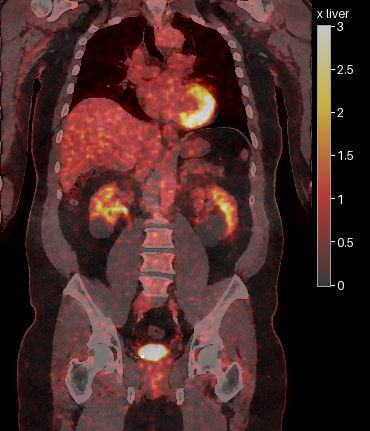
18F-FDG PET/CT, coronal reformat; PET fused with CT.
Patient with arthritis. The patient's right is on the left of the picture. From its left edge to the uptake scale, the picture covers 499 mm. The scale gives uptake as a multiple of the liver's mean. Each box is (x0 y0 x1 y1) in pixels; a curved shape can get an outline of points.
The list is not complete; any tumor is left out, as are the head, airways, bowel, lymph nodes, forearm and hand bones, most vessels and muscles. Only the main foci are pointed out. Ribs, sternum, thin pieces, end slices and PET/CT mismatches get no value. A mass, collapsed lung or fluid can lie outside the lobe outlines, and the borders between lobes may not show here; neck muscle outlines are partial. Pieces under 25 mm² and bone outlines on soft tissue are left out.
The plane lies in the middle of the trunk.
| Structure | Location | Uptake |
|---|---|---|
| left adrenal gland | (180 174 187 184) | - |
| urinary bladder | (142 347 165 356) | peak above 3 times the liver's mean, the top of the scale |
| left kidney | (207 185 237 236) and (196 189 204 200) | mean uptake 1.1 times the liver's |
| right kidney | (89 182 120 236) | mean uptake 0.9 times the liver's |
| liver | (60 96 162 190) | here 1.0 times the whole liver's mean |
| left lower lobe | outline 218,116 237,117 246,121 249,138 242,130 233,125 208,125 | - |
| right lower lobe | outline 86,95 116,95 126,99 134,97 139,108 148,118 129,113 118,101 104,95 85,96 69,109 72,101 | - |
| right middle lobe | (72 72 134 100) | mean uptake 0.3 times the liver's |
| left upper lobe | (171 16 246 120) | mean uptake 0.3 times the liver's |
| right upper lobe | (77 15 144 75) | mean uptake 0.2 times the liver's |
| pancreas | (183 159 223 176) | mean uptake 0.6 times the liver's |
| spleen | (241 150 247 158) | - |
| stomach | (179 136 209 156) | mean uptake 0.6 times the liver's |
| myocardium | outline 192,86 201,86 209,92 215,101 215,111 208,123 196,128 186,128 176,123 175,120 195,122 203,119 208,110 207,102 201,94 186,93 | mean uptake 2.4 times the liver's |
| left atrium | (141 76 185 119) | mean uptake 0.9 times the liver's |
| right atrium | (145 106 151 111) | - |
| left ventricle | (176 94 207 121) | mean uptake 1.7 times the liver's |
| aorta | (158 159 174 211) and (158 27 183 45) | mean uptake 0.9 times the liver's |
| left iliac vein | (171 304 174 306) | - |
| right iliac vein | (134 296 142 311) | - |
| inferior vena cava | (135 159 151 180) and (147 121 159 141) | mean uptake 0.8 times the liver's |
| portal and splenic vein | (182 170 187 173) | - |
| pulmonary artery | (136 66 157 76) and (169 55 184 66) | mean uptake 0.8 times the liver's |
| left gluteus medius | (230 299 251 360) | mean uptake 0.3 times the liver's |
| right gluteus medius | (53 297 76 366) | mean uptake 0.2 times the liver's |
| left gluteus minimus | (220 309 235 359) | mean uptake 0.3 times the liver's |
| right gluteus minimus | (71 302 90 358) | mean uptake 0.3 times the liver's |
| left iliopsoas | (173 216 228 321) | mean uptake 0.2 times the liver's |
| right iliopsoas | (82 220 140 321) | mean uptake 0.2 times the liver's |
| left ilium and acetabulum | outline 234,275 237,275 242,280 248,294 245,298 233,300 221,316 217,331 223,342 221,349 208,348 199,353 196,351 193,354 193,358 199,361 204,371 197,373 194,368 193,375 189,375 189,350 194,335 194,326 204,319 208,312 218,303 | mean uptake 0.3 times the liver's |
| left inferior pubic (ischiopubic) ramus and ischium | (175 387 182 404) | - |
| right ilium and acetabulum | outline 75,274 78,275 90,299 102,314 111,321 115,329 118,345 120,346 120,375 116,368 111,371 108,369 115,363 115,356 112,356 104,346 90,346 87,344 91,334 89,316 74,296 63,293 67,282 | mean uptake 0.3 times the liver's |
| right inferior pubic (ischiopubic) ramus and ischium | (127 386 134 401) | - |
| left femur | (197 345 242 401) | mean uptake 0.1 times the liver's |
| right femur | (65 344 112 404) | mean uptake 0.1 times the liver's |
| left humerus | (264 0 273 14) | - |
| right humerus | (30 0 52 16) | mean uptake 0.2 times the liver's |
| left scapula | (236 0 268 20) | mean uptake 0.4 times the liver's |
| right scapula | (47 0 76 19) | mean uptake 0.3 times the liver's |
| vertebrae (parts of six levels) | (146 0 167 8) and (152 9 162 15) and (147 215 165 221) and (142 227 172 246) and (140 252 173 273) and (138 275 171 295) | mean uptake 0.7 times the liver's |
| right ribs | (108 17 120 24) and (88 25 96 31) and (79 37 85 44) and (75 51 82 58) and (72 65 79 74) and (66 82 73 93) and (61 104 68 115) and (56 130 62 141) and (55 161 58 171) and (57 190 61 198) | - |
| left ribs | (166 9 168 14) and (191 15 203 24) and (218 26 227 33) and (228 40 235 46) and (232 52 239 60) and (235 67 242 76) and (242 86 248 95) and (246 105 251 118) and (250 132 257 146) and (251 164 254 175) and (249 195 253 205) | - |
On PET there is increased uptake at (219 202 231 220), in or next to the left kidney (peak above 3 times the liver's mean, the top of the scale). Increased uptake in or close to the right kidney lies at (97 204 100 209) and (103 202 126 216); brightest of these: peak above 3 times the liver's mean, the top of the scale. The bladder's uptake reaches beyond its CT outline.